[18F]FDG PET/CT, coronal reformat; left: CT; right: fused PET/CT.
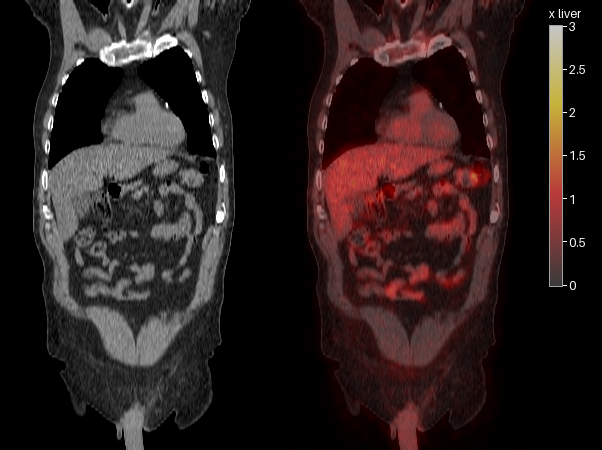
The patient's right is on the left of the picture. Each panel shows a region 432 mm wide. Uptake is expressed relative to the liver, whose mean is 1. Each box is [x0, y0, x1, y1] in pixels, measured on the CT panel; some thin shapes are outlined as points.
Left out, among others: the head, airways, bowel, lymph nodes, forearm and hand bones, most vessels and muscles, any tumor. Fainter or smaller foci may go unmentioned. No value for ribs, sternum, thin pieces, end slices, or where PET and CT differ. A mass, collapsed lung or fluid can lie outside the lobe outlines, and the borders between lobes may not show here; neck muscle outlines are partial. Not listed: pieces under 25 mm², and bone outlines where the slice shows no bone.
The plane lies in the front part of the trunk.
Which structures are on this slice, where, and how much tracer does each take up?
Gallbladder, [72, 191, 90, 215], mean uptake 0.6 times the liver's. Liver, outline 94,144 156,147 157,150 165,150 167,155 165,158 160,158 159,161 150,161 149,165 146,165 142,171 134,174 133,177 127,177 126,180 114,180 113,172 109,171 108,174 103,175 99,190 84,190 83,193 76,193 71,200 77,216 76,230 71,234 69,240 60,240 56,209 53,205 52,191 50,190 50,172 53,166 56,166 57,162 64,159 69,153 73,153 74,150 81,150 82,147 93,147, mean uptake on this slice 0.9 times the whole liver's mean. The right middle lobe is at [49, 100, 106, 165], mean uptake 0.2 times the liver's. Left upper lobe [139, 47, 215, 155]: mean uptake 0.1 times the liver's. The right upper lobe is at [59, 59, 122, 99], mean uptake 0.2 times the liver's. Pancreas at [131, 184, 148, 199]. Stomach, [154, 159, 177, 177] and [122, 181, 141, 193], mean uptake 0.8 times the liver's. Myocardium, [144, 109, 186, 149], mean uptake 0.4 times the liver's. Right atrium: [101, 116, 116, 136]. Left ventricle [154, 116, 180, 143]: mean uptake 0.6 times the liver's. Right ventricle, [116, 94, 159, 146], mean uptake 0.7 times the liver's. The portal and splenic vein is at [109, 172, 112, 177]. Sternum: [110, 37, 153, 61]. Right ribs at [77, 59, 82, 65] and [62, 75, 67, 83] and [53, 94, 57, 105] and [48, 119, 52, 130] and [45, 141, 49, 152] and [42, 172, 46, 186]. Left ribs at [162, 37, 176, 49] and [184, 50, 191, 55] and [196, 72, 200, 80] and [203, 91, 207, 102] and [209, 116, 213, 124] and [213, 137, 217, 146] and [220, 166, 224, 180] and [217, 203, 224, 215].